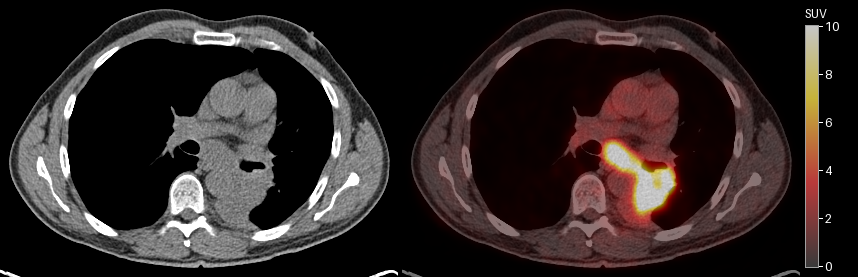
PET/CT with FDG, axial slice; CT on the left, PET fused with CT on the right.
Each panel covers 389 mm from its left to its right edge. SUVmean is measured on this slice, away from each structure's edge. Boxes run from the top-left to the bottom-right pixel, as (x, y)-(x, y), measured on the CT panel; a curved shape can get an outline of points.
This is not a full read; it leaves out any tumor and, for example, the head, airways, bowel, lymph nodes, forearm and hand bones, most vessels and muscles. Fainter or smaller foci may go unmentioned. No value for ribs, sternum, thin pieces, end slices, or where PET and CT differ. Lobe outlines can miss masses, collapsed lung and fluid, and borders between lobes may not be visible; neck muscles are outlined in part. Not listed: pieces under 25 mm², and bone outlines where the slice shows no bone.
Chest.
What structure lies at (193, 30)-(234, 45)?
Sternum.
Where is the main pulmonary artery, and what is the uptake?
At (246, 84)-(274, 121); SUVmean about 1.6.
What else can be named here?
Right upper lobe: (69, 41)-(256, 141); SUVmean about 0.3
Right lower lobe: (69, 134)-(196, 229); SUVmean about 0.4
Aorta: (209, 81)-(242, 117) and (206, 170)-(236, 198); SUVmean about 1.9
Left scapula: (315, 173)-(358, 219)
Left upper lobe: (255, 50)-(331, 212); SUVmean about 0.4
Right scapula: (37, 157)-(68, 210)
Pulmonary artery: (177, 122)-(228, 141); SUVmean about 1.7
Left lower lobe: (253, 204)-(291, 229)
Vertebrae (parts of two levels): (170, 175)-(203, 214) and (166, 219)-(215, 235) and (184, 239)-(189, 246); SUVmean about 1.3
Right deep back muscles: (144, 230)-(182, 252); SUVmean about 0.7
Left deep back muscles: (192, 231)-(236, 252); SUVmean about 1.0
Left ribs: (323, 81)-(337, 107) and (332, 133)-(339, 157) and (308, 179)-(325, 209) and (252, 225)-(287, 240)
Right ribs: (94, 48)-(116, 67) and (64, 96)-(74, 118) and (60, 147)-(70, 178) and (86, 215)-(117, 235)
Increased uptake in the chest, left of the midline, next to the aorta covers (198, 140)-(275, 222) (peak over SUV 10, where the scale ends).